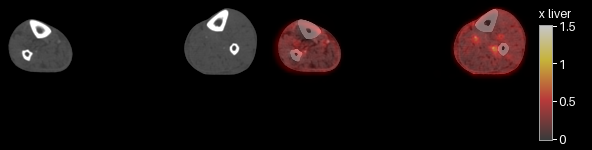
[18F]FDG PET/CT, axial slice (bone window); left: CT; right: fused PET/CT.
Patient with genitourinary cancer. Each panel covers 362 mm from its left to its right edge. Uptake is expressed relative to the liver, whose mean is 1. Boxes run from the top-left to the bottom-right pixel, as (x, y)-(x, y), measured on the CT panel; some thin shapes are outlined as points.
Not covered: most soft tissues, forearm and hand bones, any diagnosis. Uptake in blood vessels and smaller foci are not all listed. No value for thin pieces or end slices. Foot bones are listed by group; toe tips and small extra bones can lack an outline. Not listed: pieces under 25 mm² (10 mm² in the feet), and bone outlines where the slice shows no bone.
Lower legs.
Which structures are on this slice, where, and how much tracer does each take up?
| Structure | Location | Uptake |
|---|---|---|
| left fibula | (229, 43)-(239, 54) | - |
| right fibula | (21, 49)-(32, 60) | - |
| left tibia | (206, 9)-(228, 32) | mean uptake 0.1 times the liver's |
| right tibia | (29, 19)-(51, 38) | mean uptake 0.2 times the liver's |